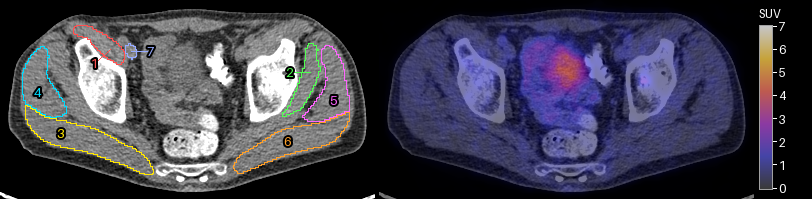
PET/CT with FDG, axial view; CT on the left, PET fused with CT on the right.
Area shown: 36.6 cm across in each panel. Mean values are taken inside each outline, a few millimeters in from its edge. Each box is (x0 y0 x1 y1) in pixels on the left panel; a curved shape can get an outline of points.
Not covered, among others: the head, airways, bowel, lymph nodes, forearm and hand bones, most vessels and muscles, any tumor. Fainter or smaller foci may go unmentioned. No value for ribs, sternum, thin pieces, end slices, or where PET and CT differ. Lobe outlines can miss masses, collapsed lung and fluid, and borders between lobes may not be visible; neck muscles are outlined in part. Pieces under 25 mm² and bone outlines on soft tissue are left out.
The slice passes through the pelvis.
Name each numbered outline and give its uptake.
1: right iliopsoas, SUVmean about 0.7
2: left gluteus minimus, SUVmean about 0.7
3: right gluteus maximus, SUVmean about 0.5
4: right gluteus medius, SUVmean about 0.7
5: left gluteus medius, SUVmean about 0.6
6: left gluteus maximus, SUVmean about 0.5
7: right external iliac vein
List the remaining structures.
Urinary bladder: (160 45 202 80); peak SUV 4.2 in this picture
Left external iliac artery: (245 35 253 44)
Right external iliac artery: (117 35 127 45)
Left external iliac vein: (234 45 246 60)
Right gluteus minimus: outline 59,41 66,48 67,65 89,111 74,104 51,71 54,46; SUVmean about 0.7
Left iliopsoas: (247 20 303 56); SUVmean about 0.7
Left ilium and acetabulum: (247 38 296 121); SUVmean about 0.8
Right ilium and acetabulum: (76 38 126 122); SUVmean about 1.0
Sacrum: (156 163 226 181); SUVmean about 0.7
Increased uptake in or close to the urinary bladder lies at (181 68 193 78); peak SUV 4.3 in this picture.